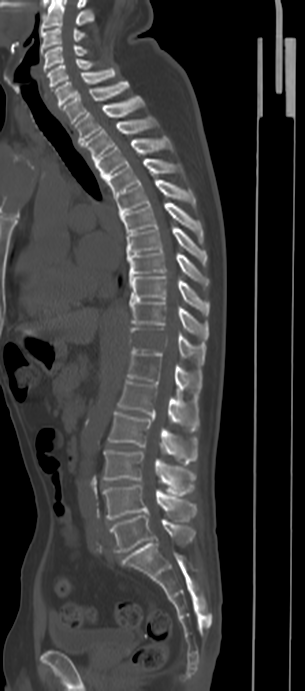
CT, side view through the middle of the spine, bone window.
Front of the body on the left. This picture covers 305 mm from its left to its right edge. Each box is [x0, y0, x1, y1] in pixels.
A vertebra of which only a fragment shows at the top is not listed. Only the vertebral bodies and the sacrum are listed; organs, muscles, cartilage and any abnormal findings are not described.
C2: [41, 0, 66, 29] (only partly shown). C3: [41, 30, 61, 46]. The C4 vertebra is at [46, 48, 62, 63]. The C5 vertebra is at [51, 67, 66, 83]. C6: [56, 84, 72, 102]. C7 at [66, 99, 84, 118]. T1: [76, 116, 98, 137]. T2: [87, 133, 112, 158]. T3: [97, 150, 123, 178]. T4: [109, 167, 135, 193]. T5: [116, 187, 145, 210]. T6: [122, 208, 155, 229]. The T7 vertebra is at [130, 230, 160, 252]. The T8 vertebra is at [131, 253, 164, 273]. T9: [133, 276, 164, 296]. T10 at [131, 297, 164, 325]. T11: [139, 330, 166, 355]. T12 at [129, 354, 160, 381]. L1: [120, 382, 157, 411]. L2: [111, 416, 149, 444]. L3: [104, 450, 144, 479]. L4: [104, 485, 145, 518]. L5 at [113, 516, 152, 552]. Sacrum and coccyx: [122, 539, 211, 681].